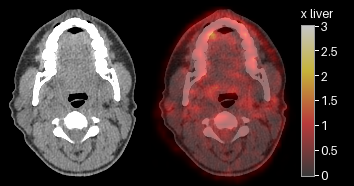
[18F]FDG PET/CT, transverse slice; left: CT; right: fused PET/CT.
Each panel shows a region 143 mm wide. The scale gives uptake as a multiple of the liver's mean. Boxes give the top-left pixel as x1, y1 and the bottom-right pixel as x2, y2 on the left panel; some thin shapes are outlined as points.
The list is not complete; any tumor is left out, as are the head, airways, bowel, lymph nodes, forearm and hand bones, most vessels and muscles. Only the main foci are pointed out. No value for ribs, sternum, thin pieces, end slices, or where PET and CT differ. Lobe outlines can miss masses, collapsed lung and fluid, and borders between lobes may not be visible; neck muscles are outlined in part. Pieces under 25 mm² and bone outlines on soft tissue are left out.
Level of the middle cervical spine.
Outlined structures:
- Cervical vertebra: x1=65 y1=111 x2=86 y2=127 and x1=85 y1=127 x2=98 y2=138 and x1=54 y1=128 x2=69 y2=140; about 0.7 x liver